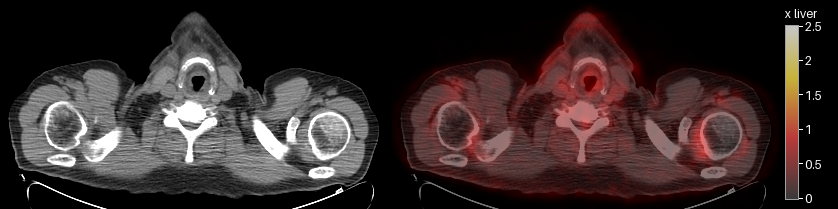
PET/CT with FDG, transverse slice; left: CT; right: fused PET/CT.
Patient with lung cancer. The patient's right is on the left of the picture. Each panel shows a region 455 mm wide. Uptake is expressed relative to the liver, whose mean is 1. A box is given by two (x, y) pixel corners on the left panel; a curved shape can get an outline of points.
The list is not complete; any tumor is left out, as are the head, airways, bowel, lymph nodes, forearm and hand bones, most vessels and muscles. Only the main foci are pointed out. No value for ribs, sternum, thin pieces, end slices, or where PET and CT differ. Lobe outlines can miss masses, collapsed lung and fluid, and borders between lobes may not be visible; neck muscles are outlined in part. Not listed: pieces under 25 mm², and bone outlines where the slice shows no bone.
Level of the lower cervical spine.
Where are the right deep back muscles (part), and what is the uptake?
At (156, 132)-(183, 158); mean uptake 0.3 times the liver's.
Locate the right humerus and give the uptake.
At (45, 102)-(86, 151); mean uptake 0.2 times the liver's.
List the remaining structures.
Right clavicle: (85, 132)-(116, 160); mean uptake 0.3 times the liver's
Cervical vertebrae (parts of two levels): (162, 102)-(213, 121) and outline (168, 115) (173, 116) (190, 132) (209, 118) (213, 117) (216, 120) (215, 124) (207, 126) (192, 141) (191, 161) (185, 160) (188, 139) (177, 126) (165, 124) (164, 119); mean uptake 0.5 times the liver's
Left humerus: (307, 111)-(349, 159); mean uptake 0.2 times the liver's
Right scapula: (49, 151)-(75, 166); mean uptake 0.2 times the liver's
Left clavicle: (256, 123)-(292, 158); mean uptake 0.2 times the liver's
Left deep back muscles (part): (196, 135)-(220, 160); mean uptake 0.3 times the liver's
Left scapula: (309, 166)-(334, 177) and (288, 119)-(297, 140)